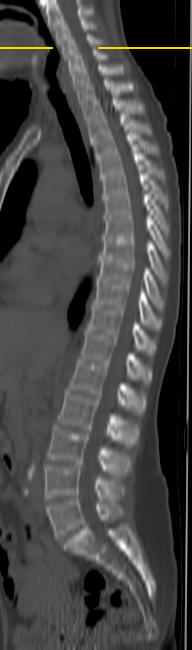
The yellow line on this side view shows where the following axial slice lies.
The slice is at C4.
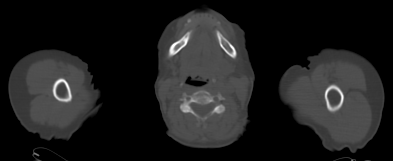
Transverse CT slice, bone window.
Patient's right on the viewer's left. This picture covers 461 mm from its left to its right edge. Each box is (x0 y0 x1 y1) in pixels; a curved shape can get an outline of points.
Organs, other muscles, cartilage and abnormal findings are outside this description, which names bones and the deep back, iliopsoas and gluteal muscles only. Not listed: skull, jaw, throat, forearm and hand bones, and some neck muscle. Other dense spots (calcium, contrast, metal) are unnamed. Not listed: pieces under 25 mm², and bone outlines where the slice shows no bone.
[{"structure": "C4 vertebra", "location": "(180 90 224 113)"}, {"structure": "part of C5", "location": "(211 105 224 113)"}, {"structure": "left humerus", "location": "(325 84 343 111)"}, {"structure": "right humerus", "location": "(52 77 71 102)"}]